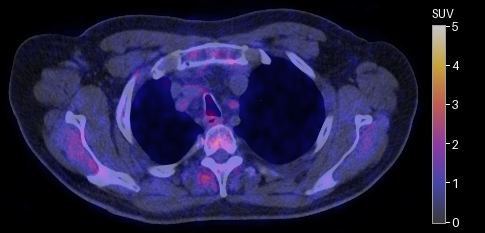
PET/CT with FDG, axial view; PET fused with CT.
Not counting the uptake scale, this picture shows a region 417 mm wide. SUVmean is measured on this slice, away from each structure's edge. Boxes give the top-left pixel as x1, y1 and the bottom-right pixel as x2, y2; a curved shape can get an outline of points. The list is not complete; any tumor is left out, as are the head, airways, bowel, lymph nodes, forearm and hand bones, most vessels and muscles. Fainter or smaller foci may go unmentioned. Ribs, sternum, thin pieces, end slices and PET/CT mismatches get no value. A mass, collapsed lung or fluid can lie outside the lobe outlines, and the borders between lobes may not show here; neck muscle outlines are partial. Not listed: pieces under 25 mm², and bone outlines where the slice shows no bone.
Thoracic level.
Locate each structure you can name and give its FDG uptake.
Left upper lobe x1=236 y1=60 x2=322 y2=162: SUVmean about 0.4. Right upper lobe, x1=131 y1=79 x2=201 y2=162, SUVmean about 0.5. Left deep back muscles, x1=228 y1=169 x2=259 y2=193, SUVmean about 0.8. Right deep back muscles x1=182 y1=168 x2=216 y2=195: SUVmean about 1.4. The left scapula is at outline 357,115 369,115 371,121 359,128 354,147 334,170 336,182 329,187 307,192 353,144, SUVmean about 1.1. Right scapula, outline 68,111 84,116 84,138 96,158 115,171 129,174 136,189 119,183 98,185 87,178 97,170 97,165 83,145 79,129 66,120, SUVmean about 1.0. Sternum: x1=179 y1=43 x2=247 y2=67. Vertebrae (parts of two levels) x1=205 y1=125 x2=236 y2=154 and outline 231,157 239,157 241,162 232,167 225,177 225,195 222,196 219,179 210,167 202,164 202,160 211,159 221,165 and x1=246 y1=168 x2=253 y2=173: SUVmean about 1.7. Right ribs at x1=151 y1=60 x2=164 y2=79 and x1=117 y1=80 x2=131 y2=142 and x1=188 y1=140 x2=201 y2=155 and x1=149 y1=163 x2=178 y2=176. Left ribs: x1=260 y1=51 x2=270 y2=64 and x1=289 y1=54 x2=315 y2=78 and x1=314 y1=119 x2=332 y2=153.